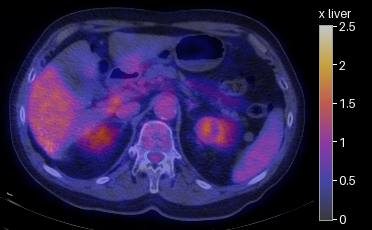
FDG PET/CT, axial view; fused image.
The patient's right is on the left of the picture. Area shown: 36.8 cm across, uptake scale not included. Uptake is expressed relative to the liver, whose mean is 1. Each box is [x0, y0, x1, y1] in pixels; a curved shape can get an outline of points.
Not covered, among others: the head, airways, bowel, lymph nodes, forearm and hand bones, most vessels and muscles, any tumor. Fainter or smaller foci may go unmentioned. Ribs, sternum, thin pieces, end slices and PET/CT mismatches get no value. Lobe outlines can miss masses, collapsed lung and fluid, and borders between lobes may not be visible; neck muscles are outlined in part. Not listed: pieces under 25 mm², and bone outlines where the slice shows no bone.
Abdominal level.
Left adrenal: [186, 99, 197, 111]. Right adrenal: [113, 119, 128, 129]. The gallbladder is at [74, 73, 101, 94], about 0.5 x liver. Left kidney, [195, 117, 223, 143], about 1.2 x liver. The liver is at [26, 40, 114, 159] and [108, 32, 180, 72], mean uptake on this slice 0.8 times the whole liver's mean. The pancreas is at outline 158,63 174,68 185,81 188,81 189,86 185,86 178,76 157,75 147,80 148,69 and [221, 108, 244, 124]. Spleen, [231, 108, 283, 181], about 0.8 x liver. The stomach with its contents is at [158, 34, 225, 71], about 0.3 x liver. Aorta, [153, 95, 178, 120], about 0.9 x liver. IVC, [116, 101, 139, 118], about 0.9 x liver. Portal or splenic vein at [112, 91, 129, 100] and [180, 85, 192, 97]. Left paraspinal muscles [160, 175, 216, 203]: about 0.3 x liver. The right paraspinal muscles are at [93, 172, 146, 198], about 0.3 x liver. Vertebrae (parts of two levels), [132, 121, 175, 177] and [141, 166, 168, 192], about 0.8 x liver. Right ribs: [28, 68, 34, 81] and [20, 107, 24, 121] and [43, 165, 60, 177] and [96, 177, 108, 182]. The left ribs are at [279, 79, 287, 89] and [287, 112, 292, 126] and [176, 154, 180, 158] and [249, 171, 266, 184] and [196, 180, 210, 188].